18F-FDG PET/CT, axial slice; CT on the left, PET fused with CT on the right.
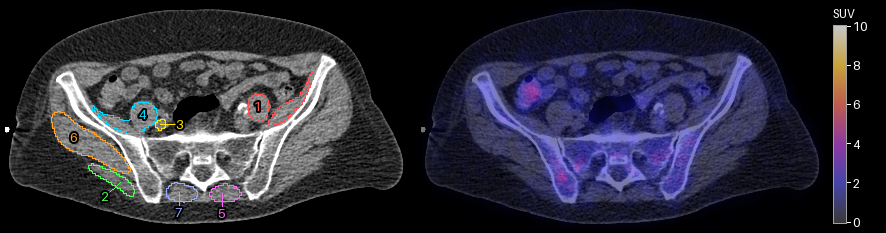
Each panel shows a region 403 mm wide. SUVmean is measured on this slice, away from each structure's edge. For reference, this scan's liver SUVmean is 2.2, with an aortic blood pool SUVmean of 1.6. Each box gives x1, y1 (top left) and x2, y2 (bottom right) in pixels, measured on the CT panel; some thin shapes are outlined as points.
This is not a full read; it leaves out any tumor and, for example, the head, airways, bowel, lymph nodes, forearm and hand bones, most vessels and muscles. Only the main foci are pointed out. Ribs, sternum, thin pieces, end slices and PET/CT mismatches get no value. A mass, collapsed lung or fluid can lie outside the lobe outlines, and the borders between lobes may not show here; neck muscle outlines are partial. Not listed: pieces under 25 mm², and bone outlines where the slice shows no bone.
Pelvis.
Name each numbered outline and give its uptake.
1: left psoas and iliacus, mean SUV 1.0
2: right gluteus maximus, mean SUV 0.7
3: right iliac vein
4: right iliopsoas muscle, mean SUV 0.9
5: left paraspinal muscles, mean SUV 1.0
6: right gluteus medius, mean SUV 0.7
7: right paraspinal muscles, mean SUV 0.9
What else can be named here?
Left iliac artery: x1=238 y1=103 x2=247 y2=113
Right iliac artery: x1=157 y1=109 x2=164 y2=116
Left iliac vein: x1=235 y1=117 x2=248 y2=128
Left gluteus maximus: outline 320,148 327,149 328,153 318,167 282,190 272,190 280,172; mean SUV 0.5
Left gluteus medius: outline 337,79 344,83 348,92 348,118 344,128 338,135 312,144 279,167 277,160 283,146 322,110 329,86; mean SUV 0.8
Left gluteus minimus: x1=295 y1=115 x2=308 y2=128
Left iliac bone: outline 322,55 330,57 334,64 322,80 318,99 304,118 287,132 271,169 267,188 257,198 249,198 243,183 254,171 262,141 260,134 282,125 303,104; mean SUV 2.1
Right iliac bone: outline 69,69 95,115 115,131 142,139 145,159 161,180 159,201 148,202 143,198 120,145 105,131 75,113 68,94 57,82 58,75; mean SUV 2.2
Sacrum: x1=143 y1=131 x2=259 y2=191; mean SUV 2.0
There is increased uptake outside the named organs at x1=114 y1=89 x2=119 y2=95 (SUV up to 4.4 here).